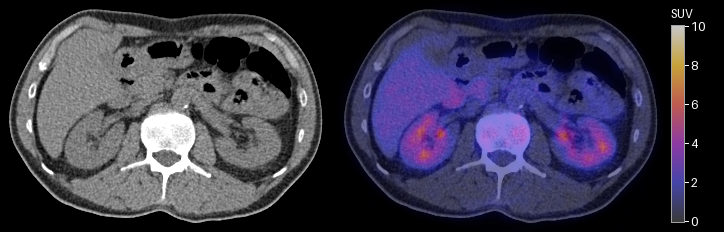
FDG PET/CT, axial slice; CT on the left, PET fused with CT on the right.
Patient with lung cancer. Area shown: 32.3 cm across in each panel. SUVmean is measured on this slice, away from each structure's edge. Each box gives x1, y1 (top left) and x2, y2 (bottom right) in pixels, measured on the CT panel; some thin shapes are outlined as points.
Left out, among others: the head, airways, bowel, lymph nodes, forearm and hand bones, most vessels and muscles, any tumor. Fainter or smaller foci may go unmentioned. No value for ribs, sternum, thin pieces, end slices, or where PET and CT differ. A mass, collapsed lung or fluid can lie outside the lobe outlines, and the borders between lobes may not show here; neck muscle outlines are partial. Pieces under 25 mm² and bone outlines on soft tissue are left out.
The slice passes through the abdomen.
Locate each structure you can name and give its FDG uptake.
| Structure | Location | Uptake |
|---|---|---|
| gallbladder | x1=102 y1=55 x2=115 y2=69 | - |
| left kidney | x1=216 y1=118 x2=280 y2=167 | SUVmean about 3.5, above the liver |
| right kidney | x1=65 y1=111 x2=124 y2=167 | SUVmean about 3.7, above the liver |
| liver | x1=37 y1=30 x2=121 y2=157 | SUVmean about 2.2 |
| pancreas | x1=133 y1=68 x2=163 y2=97 | SUVmean about 2.3, similar to the liver |
| stomach | x1=120 y1=39 x2=190 y2=69 | SUVmean about 1.1, below the liver |
| aorta | x1=171 y1=87 x2=190 y2=107 | SUVmean about 1.8, below the liver |
| inferior vena cava | x1=136 y1=96 x2=155 y2=107 | - |
| left deep back muscles | x1=168 y1=175 x2=252 y2=211 | SUVmean about 0.8 |
| right deep back muscles | x1=77 y1=171 x2=159 y2=206 | SUVmean about 0.7 |
| left psoas | x1=194 y1=125 x2=213 y2=163 | SUVmean about 0.9 |
| right psoas | x1=120 y1=125 x2=138 y2=160 | SUVmean about 0.9 |
| vertebra | outline 176,113 189,118 195,131 192,146 186,153 187,160 210,175 208,177 190,167 174,170 167,176 162,197 164,173 161,170 151,169 149,163 122,168 147,158 148,148 140,138 145,119 | SUVmean about 2.9 |
| right ribs | x1=39 y1=62 x2=44 y2=69 and x1=28 y1=84 x2=35 y2=97 and x1=27 y1=121 x2=30 y2=130 and x1=42 y1=164 x2=52 y2=174 | - |
| left ribs | x1=301 y1=90 x2=306 y2=104 and x1=299 y1=130 x2=303 y2=140 and x1=274 y1=168 x2=286 y2=175 | - |
Increased uptake in or close to the left kidney lies at x1=222 y1=130 x2=235 y2=141, x1=248 y1=154 x2=258 y2=162 and x1=262 y1=134 x2=273 y2=153; brightest of these: peak SUV 5.8 in this picture. Increased uptake in or close to the right kidney lies at x1=74 y1=117 x2=96 y2=145, x1=82 y1=147 x2=98 y2=161 and x1=100 y1=128 x2=110 y2=140; brightest of these: peak SUV 6.4 in this picture.